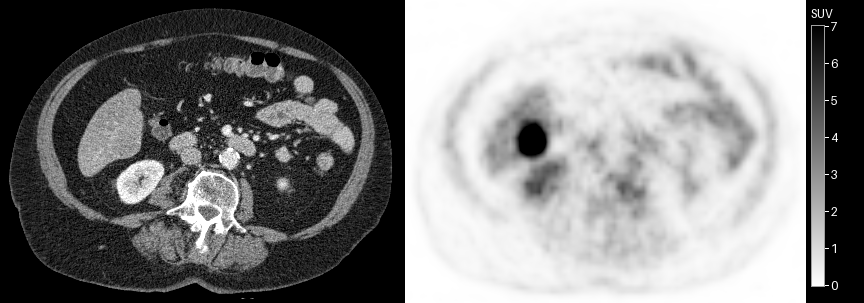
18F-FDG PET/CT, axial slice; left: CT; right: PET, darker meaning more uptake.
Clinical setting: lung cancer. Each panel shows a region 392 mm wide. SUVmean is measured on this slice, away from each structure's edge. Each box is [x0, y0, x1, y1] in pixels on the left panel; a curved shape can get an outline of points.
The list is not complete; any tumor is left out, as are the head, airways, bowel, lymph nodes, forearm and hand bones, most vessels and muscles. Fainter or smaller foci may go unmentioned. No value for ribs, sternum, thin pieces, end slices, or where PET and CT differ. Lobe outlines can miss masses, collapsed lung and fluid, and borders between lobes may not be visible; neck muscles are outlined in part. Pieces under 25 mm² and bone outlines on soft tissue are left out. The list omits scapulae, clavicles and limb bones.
Abdominal level.
[{"structure": "left kidney", "location": "[276, 176, 289, 191]"}, {"structure": "right kidney", "location": "[116, 159, 163, 203]", "uptake": "SUVmean about 3.9"}, {"structure": "liver", "location": "[78, 87, 143, 175]", "uptake": "SUVmean about 2.7"}, {"structure": "aorta", "location": "[219, 149, 238, 168]", "uptake": "SUVmean about 2.8"}, {"structure": "inferior vena cava", "location": "[181, 147, 201, 163]", "uptake": "SUVmean about 2.2"}, {"structure": "left deep back muscles", "location": "[210, 233, 263, 269]", "uptake": "SUVmean about 1.3"}, {"structure": "right deep back muscles", "location": "[135, 221, 192, 262]", "uptake": "SUVmean about 1.1"}, {"structure": "left psoas", "location": "[241, 181, 251, 220]", "uptake": "SUVmean about 1.4"}, {"structure": "right psoas", "location": "[150, 175, 172, 206]", "uptake": "SUVmean about 1.4"}, {"structure": "vertebrae (parts of two levels)", "location": "[167, 172, 244, 245] and [192, 221, 200, 231] and [215, 226, 220, 232]", "uptake": "SUVmean about 2.7"}]
Increased uptake in or close to the right kidney lies at [121, 166, 152, 193]; peak SUV 5.3 in this picture.
Further areas of uptake in the abdomen or pelvis: [110, 119, 142, 158]; peak over SUV 7, where the scale ends.